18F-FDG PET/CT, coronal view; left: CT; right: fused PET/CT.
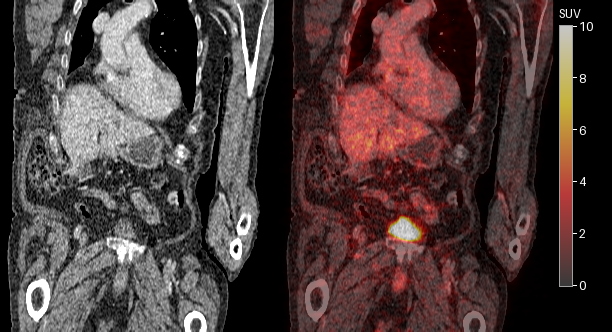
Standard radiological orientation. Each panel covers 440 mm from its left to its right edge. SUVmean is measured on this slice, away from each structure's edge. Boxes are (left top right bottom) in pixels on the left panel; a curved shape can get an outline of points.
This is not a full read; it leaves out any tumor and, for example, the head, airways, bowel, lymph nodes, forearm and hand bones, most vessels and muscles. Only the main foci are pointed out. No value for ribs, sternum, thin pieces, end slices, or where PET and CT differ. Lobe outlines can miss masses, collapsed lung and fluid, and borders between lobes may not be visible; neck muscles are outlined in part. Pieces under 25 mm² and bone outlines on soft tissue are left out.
The plane lies in the front part of the trunk.
On this slice:
Urinary bladder: (114 219 133 235); peak above SUV 10, the top of the scale
Gallbladder: (76 161 90 177); SUVmean 1.9
Liver: (60 84 153 173); SUVmean 3.0 outside the foci
Left upper lobe: (149 0 196 110); SUVmean 0.7
Right upper lobe: outline 89,0 108,1 97,9 96,16 90,24 92,32 90,50 85,54 82,63 78,67 69,70 71,56 75,55 72,50 72,41 83,9 88,5; SUVmean 0.8
Stomach: (112 137 162 168); SUVmean 1.4; within 1 cm of its outline or inside it: peak SUV 5.5 in this picture
Myocardium: (151 69 180 106); SUVmean 2.0
Right atrium: (93 58 116 91); SUVmean 2.8
Right ventricle: (112 58 172 119); SUVmean 2.5
Aorta: (100 2 149 67); SUVmean 2.4
Right iliac or femoral artery: (74 225 80 237)
Right iliac or femoral vein: (79 233 86 245)
Pulmonary artery: (123 34 147 59); SUVmean 2.1
Right iliopsoas: (50 223 67 267); SUVmean 1.0
Left hip bone: (130 242 143 260)
Right hip bone: (107 236 127 258); SUVmean 1.5
Left femur: (184 309 204 331); SUVmean 0.7
Right femur: (26 278 48 322); SUVmean 0.8
Left humerus: (233 0 267 95); SUVmean 0.8
Right ribs: (74 0 80 14) and (65 32 70 44) and (62 54 66 67) and (58 77 63 89) and (52 96 58 112) and (50 133 51 138)
Left ribs: (188 0 190 3) and (194 17 199 29) and (196 43 201 55) and (195 69 199 85) and (193 94 199 108) and (189 116 199 130)
Increased uptake in or close to the urinary bladder lies at (108 216 142 241); peak above SUV 10, the top of the scale.
A focus of increased uptake lies in the liver, at (87 139 91 145); peak SUV 5.3 in this picture. Focal uptake in the liver, at (108 137 110 140): peak SUV 5.0 in this picture.